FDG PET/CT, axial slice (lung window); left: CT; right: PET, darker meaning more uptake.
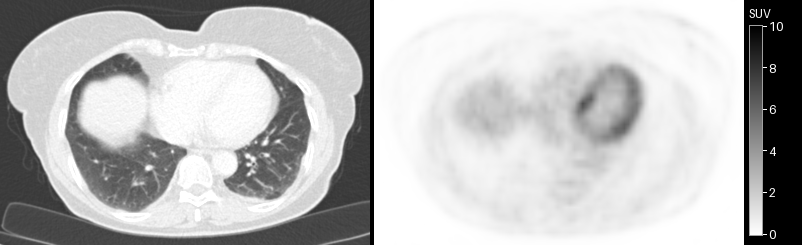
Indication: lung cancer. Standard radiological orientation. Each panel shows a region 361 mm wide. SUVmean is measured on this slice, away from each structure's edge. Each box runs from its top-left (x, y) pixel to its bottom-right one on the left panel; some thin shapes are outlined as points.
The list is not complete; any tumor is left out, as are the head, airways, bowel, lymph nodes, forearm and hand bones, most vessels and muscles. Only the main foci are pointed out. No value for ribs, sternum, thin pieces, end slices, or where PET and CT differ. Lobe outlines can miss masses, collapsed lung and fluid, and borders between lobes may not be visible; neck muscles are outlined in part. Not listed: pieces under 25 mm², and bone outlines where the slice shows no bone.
Lower chest and upper abdomen.
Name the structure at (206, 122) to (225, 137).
Left atrium.
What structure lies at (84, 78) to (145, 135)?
Liver, SUVmean 2.2.
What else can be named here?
Right lower lobe: (66, 85) to (186, 211); SUVmean 0.7
Right ventricle: (164, 59) to (239, 111); SUVmean 1.9
Left ventricle: (209, 72) to (263, 135); SUVmean 3.3
Left lower lobe: (224, 101) to (309, 200); SUVmean 0.7
Right atrium: (149, 89) to (200, 143); SUVmean 2.0
Right middle lobe: (76, 53) to (148, 86); SUVmean 0.6
Sternum: (170, 46) to (197, 54)
Right ribs: (66, 73) to (80, 91) and (59, 110) to (66, 134) and (69, 158) to (82, 189) and (116, 213) to (150, 220)
Myocardium: outline (238, 65) (254, 65) (265, 73) (271, 85) (271, 108) (263, 128) (254, 137) (230, 143) (226, 136) (248, 129) (260, 114) (264, 100) (260, 79) (252, 72) (241, 72) (229, 82) (220, 100) (209, 110) (208, 120) (203, 117) (201, 109) (213, 85); SUVmean 4.5
Left ribs: (252, 50) to (277, 64) and (297, 81) to (309, 94) and (309, 107) to (317, 129) and (304, 144) to (312, 171) and (249, 201) to (280, 211)
Left deep back muscles: (203, 204) to (245, 220); SUVmean 0.9
Vertebrae (parts of two levels): (180, 156) to (211, 188) and (180, 192) to (222, 205) and (195, 209) to (199, 220); SUVmean 1.4
Right deep back muscles: (155, 204) to (192, 223); SUVmean 0.8
Aorta: (212, 150) to (237, 175); SUVmean 2.0
Left upper lobe: outline (258, 58) (296, 84) (303, 93) (303, 100) (292, 101) (277, 109) (280, 100) (277, 90) (256, 63)
Inferior vena cava: (180, 138) to (188, 144)